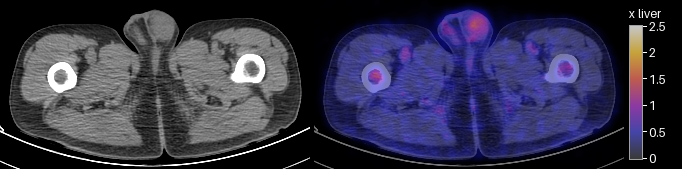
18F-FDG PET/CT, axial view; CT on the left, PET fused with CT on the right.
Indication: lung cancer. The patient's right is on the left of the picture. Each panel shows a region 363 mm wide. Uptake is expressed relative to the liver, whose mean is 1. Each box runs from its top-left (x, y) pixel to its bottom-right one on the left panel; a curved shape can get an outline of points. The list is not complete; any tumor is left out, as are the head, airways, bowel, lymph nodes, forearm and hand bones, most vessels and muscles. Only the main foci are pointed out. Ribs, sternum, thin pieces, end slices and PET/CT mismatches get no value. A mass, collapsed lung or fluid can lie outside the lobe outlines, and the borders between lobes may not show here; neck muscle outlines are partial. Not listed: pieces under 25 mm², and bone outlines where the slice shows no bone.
Level of the upper thighs, below the pelvic bones.
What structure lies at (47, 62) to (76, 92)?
Right femur, mean uptake 0.7 times the liver's.
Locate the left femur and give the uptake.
At (230, 54) to (265, 83); mean uptake 0.6 times the liver's.
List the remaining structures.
Left gluteus maximus: (193, 97) to (269, 140); mean uptake 0.3 times the liver's
Right gluteus maximus: (46, 109) to (136, 143); mean uptake 0.4 times the liver's